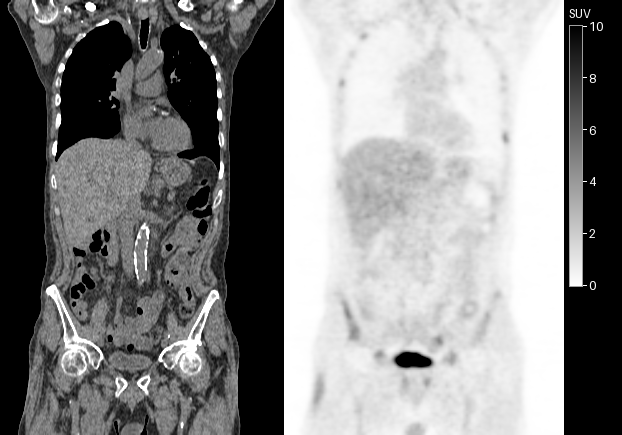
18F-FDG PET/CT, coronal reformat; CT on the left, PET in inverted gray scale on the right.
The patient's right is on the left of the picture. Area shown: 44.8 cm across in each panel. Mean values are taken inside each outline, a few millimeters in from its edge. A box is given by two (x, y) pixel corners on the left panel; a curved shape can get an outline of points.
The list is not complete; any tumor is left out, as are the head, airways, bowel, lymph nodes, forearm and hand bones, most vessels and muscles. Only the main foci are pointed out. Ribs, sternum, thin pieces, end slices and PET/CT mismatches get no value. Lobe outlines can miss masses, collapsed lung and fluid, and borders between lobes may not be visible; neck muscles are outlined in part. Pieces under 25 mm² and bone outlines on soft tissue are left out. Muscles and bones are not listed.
The plane lies in the middle of the trunk.
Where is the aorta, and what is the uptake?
At (134, 219)-(148, 278) and (136, 51)-(163, 78); SUVmean 1.8.
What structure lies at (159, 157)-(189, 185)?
Stomach, SUVmean 2.2.
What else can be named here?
Liver: (56, 139)-(151, 245); SUVmean 2.7
Left iliac artery: (163, 330)-(168, 336)
Left external iliac or femoral vein: (160, 337)-(167, 346)
Left upper lobe: (160, 26)-(217, 141); SUVmean 0.4
Inferior vena cava: (118, 189)-(140, 275) and (125, 135)-(140, 147); SUVmean 1.9
Right iliac artery: (99, 324)-(104, 333)
Right middle lobe: (61, 90)-(117, 113); SUVmean 0.4
Right atrium: (122, 114)-(144, 140); SUVmean 1.7
Right common iliac artery: (138, 281)-(142, 286)
Right upper lobe: (61, 22)-(130, 93); SUVmean 0.4
Urinary bladder: (109, 352)-(150, 370); peak above SUV 10, the top of the scale
Left thyroid lobe: (149, 7)-(156, 23)
Left atrium: (136, 109)-(162, 136); SUVmean 1.9
Left ventricle: (152, 120)-(184, 145); SUVmean 1.6
Myocardium: outline (167, 116) (179, 116) (191, 129) (191, 143) (186, 149) (182, 151) (162, 151) (152, 145) (150, 137) (162, 146) (179, 146) (184, 143) (185, 131) (183, 127) (175, 121) (166, 119); SUVmean 1.1
Left lower lobe: (178, 127)-(217, 166); SUVmean 0.3
Pulmonary artery: (133, 75)-(161, 96); SUVmean 1.7
Portal and splenic vein: (168, 193)-(173, 198)
Right lower lobe: (56, 111)-(119, 158); SUVmean 0.4
Right external iliac or femoral vein: (96, 334)-(103, 344)
Focal uptake in the right ilium, at (62, 309)-(65, 318): peak SUV 4.7 in this picture. Focal uptake in the right ilium, at (68, 328)-(72, 336): peak SUV 4.4 in this picture.
There is also increased uptake at (153, 337)-(156, 342) (peak SUV 4.7 in this picture), outside the named organs.